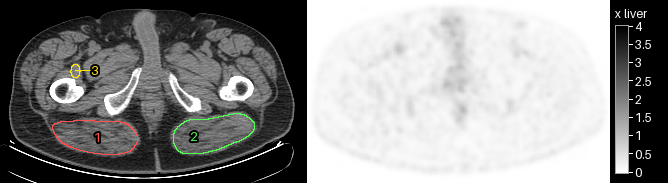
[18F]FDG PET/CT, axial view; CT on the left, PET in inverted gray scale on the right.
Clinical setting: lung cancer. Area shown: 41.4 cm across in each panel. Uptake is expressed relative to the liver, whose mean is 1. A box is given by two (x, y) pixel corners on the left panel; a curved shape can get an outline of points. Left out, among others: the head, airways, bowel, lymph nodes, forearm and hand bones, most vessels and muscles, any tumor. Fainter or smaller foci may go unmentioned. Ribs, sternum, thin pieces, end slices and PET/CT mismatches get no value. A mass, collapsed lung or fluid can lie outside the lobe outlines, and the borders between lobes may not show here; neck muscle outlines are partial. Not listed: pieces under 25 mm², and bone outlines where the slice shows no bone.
Pelvis.
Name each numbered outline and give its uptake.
1: right gluteus maximus, mean uptake 0.2 times the liver's
2: left gluteus maximus, mean uptake 0.2 times the liver's
3: right iliopsoas
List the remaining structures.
Left inferior pubic (ischiopubic) ramus and ischium: outline (169, 73) (187, 94) (199, 100) (198, 110) (188, 111) (180, 103) (169, 82); mean uptake 0.2 times the liver's
Right inferior pubic (ischiopubic) ramus and ischium: outline (138, 68) (140, 72) (137, 83) (127, 104) (118, 113) (111, 114) (106, 108) (105, 97) (122, 90) (128, 84) (133, 71); mean uptake 0.3 times the liver's
Left femur: (220, 76)-(253, 100); mean uptake 0.2 times the liver's
Right femur: (50, 78)-(82, 103); mean uptake 0.3 times the liver's